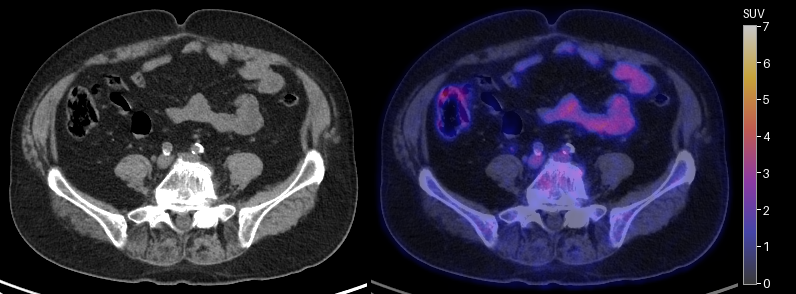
[18F]FDG PET/CT, transverse slice; left: CT; right: fused PET/CT.
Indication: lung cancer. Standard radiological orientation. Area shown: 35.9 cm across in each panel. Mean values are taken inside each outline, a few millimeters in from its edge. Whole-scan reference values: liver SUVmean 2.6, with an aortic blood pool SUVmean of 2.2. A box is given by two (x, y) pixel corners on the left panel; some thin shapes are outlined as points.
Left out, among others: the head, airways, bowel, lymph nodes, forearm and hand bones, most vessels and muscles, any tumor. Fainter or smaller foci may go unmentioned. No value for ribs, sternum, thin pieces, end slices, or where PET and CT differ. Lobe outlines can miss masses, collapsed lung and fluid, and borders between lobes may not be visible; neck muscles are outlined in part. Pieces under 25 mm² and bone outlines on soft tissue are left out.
Lower abdomen, at the iliac crests.
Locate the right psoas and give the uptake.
At (117, 156)-(149, 186); SUVmean 0.6.
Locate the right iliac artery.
At (162, 143)-(171, 154).
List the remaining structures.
Left psoas: (226, 153)-(259, 185); SUVmean 0.7
Right iliacus: (99, 202)-(109, 207)
Right ilium: outline (51, 168) (55, 168) (83, 199) (122, 216) (125, 241) (121, 247) (114, 244) (98, 221) (51, 188) (48, 183); SUVmean 1.4
Left iliac vein: (180, 153)-(199, 161)
Right deep back muscles: (130, 230)-(178, 264); SUVmean 0.8
Left iliacus: outline (300, 159) (296, 175) (285, 187) (265, 200) (255, 204) (248, 203) (252, 195) (284, 178)
Left gluteus medius: (257, 186)-(316, 238); SUVmean 0.7
Right gluteus medius: outline (49, 194) (92, 219) (103, 231) (105, 240) (95, 240) (58, 215) (49, 204); SUVmean 0.5
Left deep back muscles: (190, 233)-(235, 263); SUVmean 0.8
Sacrum: (128, 195)-(235, 227); SUVmean 1.1
Right iliac vein: (156, 154)-(169, 169)
Vertebra: (156, 161)-(213, 202) and (198, 221)-(211, 227); SUVmean 1.8
Left ilium: outline (311, 150) (321, 157) (324, 168) (321, 180) (299, 189) (271, 208) (259, 221) (249, 245) (243, 247) (239, 240) (240, 211) (281, 194) (296, 179); SUVmean 1.4
Left iliac artery: (191, 144)-(203, 154)